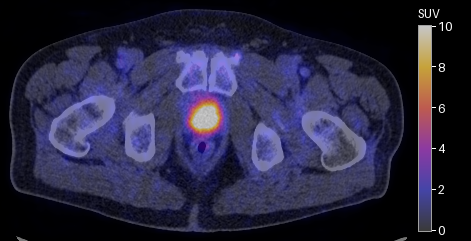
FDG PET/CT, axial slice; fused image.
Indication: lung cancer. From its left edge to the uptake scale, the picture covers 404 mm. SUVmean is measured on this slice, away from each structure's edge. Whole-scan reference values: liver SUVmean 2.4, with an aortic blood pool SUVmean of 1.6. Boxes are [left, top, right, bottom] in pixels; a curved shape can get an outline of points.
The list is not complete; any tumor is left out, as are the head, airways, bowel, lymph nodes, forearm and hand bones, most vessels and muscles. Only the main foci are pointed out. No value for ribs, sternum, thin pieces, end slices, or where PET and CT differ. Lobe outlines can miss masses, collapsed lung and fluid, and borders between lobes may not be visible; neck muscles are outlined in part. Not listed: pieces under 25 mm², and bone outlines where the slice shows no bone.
Pelvic level.
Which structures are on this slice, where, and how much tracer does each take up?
Structures:
- Bladder: [190, 93, 221, 132]; peak above the display maximum of SUV 10
- Right femoral artery: [119, 49, 124, 54]
- Left femoral vein: [280, 57, 287, 65]
- Right femoral vein: [125, 49, 141, 62]
- Left gluteus maximus: [217, 171, 369, 213]; mean SUV 0.7
- Right gluteus maximus: [40, 155, 179, 208]; mean SUV 0.7
- Left iliopsoas muscle: [307, 75, 333, 107]; mean SUV 0.8
- Right iliopsoas muscle: [83, 61, 113, 88]; mean SUV 0.9
- Left ischium: [251, 121, 283, 171]; mean SUV 1.4
- Left pubis: [210, 52, 239, 96]; mean SUV 1.9
- Right ischium: [125, 112, 155, 161]; mean SUV 1.4
- Right pubis: [176, 51, 207, 93]; mean SUV 1.9
- Left femur: [301, 109, 365, 171]; mean SUV 0.8
- Right femur: [49, 94, 116, 156]; mean SUV 1.1